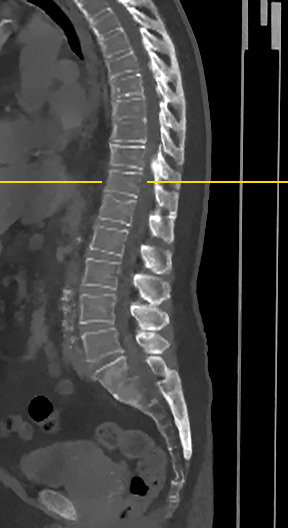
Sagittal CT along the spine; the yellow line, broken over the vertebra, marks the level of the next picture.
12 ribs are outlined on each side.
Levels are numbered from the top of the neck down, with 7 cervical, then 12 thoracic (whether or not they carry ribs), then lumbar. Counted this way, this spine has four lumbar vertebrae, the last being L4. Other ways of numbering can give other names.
The line runs through the body of T11.
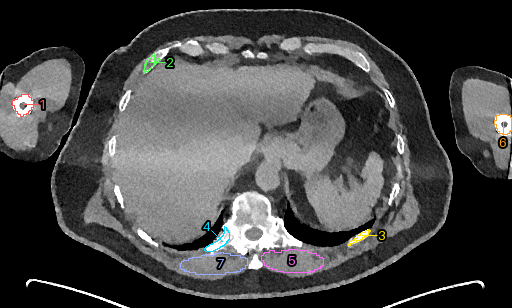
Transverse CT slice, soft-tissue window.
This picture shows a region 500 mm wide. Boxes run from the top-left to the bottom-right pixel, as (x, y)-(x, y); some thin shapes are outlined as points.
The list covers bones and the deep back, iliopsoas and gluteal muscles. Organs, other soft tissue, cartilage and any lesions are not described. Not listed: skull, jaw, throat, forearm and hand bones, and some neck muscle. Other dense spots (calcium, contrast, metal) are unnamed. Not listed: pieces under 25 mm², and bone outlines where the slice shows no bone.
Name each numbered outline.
1: right humerus
2: right rib
3: left rib
4: right rib
5: left paraspinal muscles
6: left humerus
7: right paraspinal muscles
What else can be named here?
Part of T10: (249, 257)-(261, 268)
T11: (224, 194)-(286, 251)
Right ribs: (120, 90)-(130, 109) and (109, 135)-(114, 154) and (115, 186)-(122, 206) and (137, 229)-(157, 245)
Left ribs: (357, 57)-(368, 71) and (383, 89)-(393, 106) and (398, 135)-(404, 152) and (389, 184)-(399, 203) and (276, 219)-(303, 246)